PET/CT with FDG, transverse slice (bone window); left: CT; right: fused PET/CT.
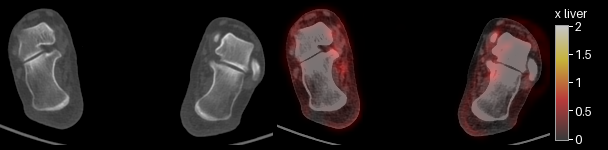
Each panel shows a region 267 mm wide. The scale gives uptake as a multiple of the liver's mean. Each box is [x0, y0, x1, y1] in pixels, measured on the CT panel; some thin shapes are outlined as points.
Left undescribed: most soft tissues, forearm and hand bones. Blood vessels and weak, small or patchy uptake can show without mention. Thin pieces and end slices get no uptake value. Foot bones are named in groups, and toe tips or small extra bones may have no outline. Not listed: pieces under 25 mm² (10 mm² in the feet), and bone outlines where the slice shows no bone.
The slice passes through the ankles or feet.
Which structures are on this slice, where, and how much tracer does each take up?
Anatomy and uptake:
Left fibula: [249, 57, 259, 79]
Left tibia: [212, 33, 221, 42]
Left tarsal bones: [195, 33, 253, 120]; mean uptake 0.1 times the liver's
Right tarsal bones: [18, 22, 68, 110]; mean uptake 0.1 times the liver's